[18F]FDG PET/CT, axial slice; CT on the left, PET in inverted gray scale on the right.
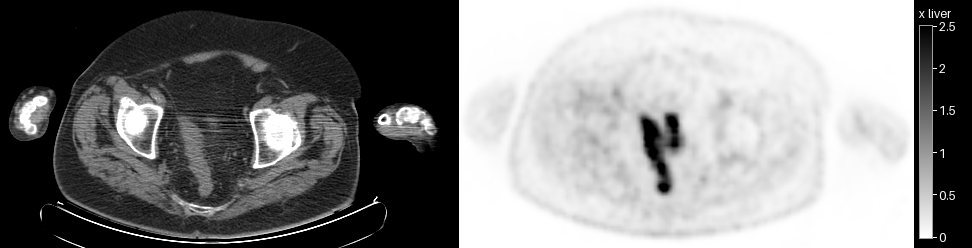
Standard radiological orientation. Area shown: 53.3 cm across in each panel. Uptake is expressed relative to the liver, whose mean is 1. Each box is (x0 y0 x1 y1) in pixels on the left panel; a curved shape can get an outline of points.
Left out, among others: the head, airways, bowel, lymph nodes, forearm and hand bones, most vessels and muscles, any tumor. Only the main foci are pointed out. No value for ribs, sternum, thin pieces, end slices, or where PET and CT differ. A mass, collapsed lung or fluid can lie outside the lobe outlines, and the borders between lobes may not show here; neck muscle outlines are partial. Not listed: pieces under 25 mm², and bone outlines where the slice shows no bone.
Pelvis.
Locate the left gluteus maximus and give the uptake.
Outline 326,167 331,169 326,176 296,194 249,212 227,214 239,200 253,192 286,177; mean uptake 0.4 times the liver's.
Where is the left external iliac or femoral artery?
At (262 96 271 105).
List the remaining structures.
Left iliopsoas: (272 95 308 112); mean uptake 0.3 times the liver's
Left external iliac or femoral vein: (253 101 263 110)
Right gluteus maximus: outline 85,154 123,165 155,186 174,208 167,210 115,189 88,170 83,160; mean uptake 0.4 times the liver's
Right gluteus medius: (73 101 107 155); mean uptake 0.4 times the liver's
Right external iliac or femoral vein: (156 94 164 104)
Right ilium and acetabulum: (116 97 161 158); mean uptake 0.6 times the liver's
Left ilium and acetabulum: (250 109 300 167); mean uptake 0.4 times the liver's
Coccyx or lowest sacrum: outline 173,196 186,203 200,207 216,208 223,205 225,207 210,214 192,210 187,211 184,206 173,199
Right external iliac or femoral artery: (150 89 157 98)
Right gluteus minimus: outline 101,96 107,101 110,120 127,149 117,145 99,121 98,99; mean uptake 0.4 times the liver's
Right iliopsoas: (114 81 151 104); mean uptake 0.6 times the liver's
Left gluteus medius: (296 122 340 169); mean uptake 0.4 times the liver's
Left gluteus minimus: outline 313,116 321,119 314,143 303,155 281,165 304,141; mean uptake 0.3 times the liver's
There is also increased uptake at (183 118 210 191) and (207 115 219 147) (highest among them: peak above 2.5 times the liver's mean, the top of the scale).